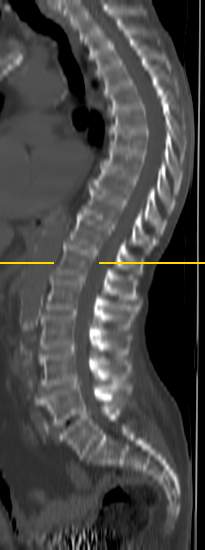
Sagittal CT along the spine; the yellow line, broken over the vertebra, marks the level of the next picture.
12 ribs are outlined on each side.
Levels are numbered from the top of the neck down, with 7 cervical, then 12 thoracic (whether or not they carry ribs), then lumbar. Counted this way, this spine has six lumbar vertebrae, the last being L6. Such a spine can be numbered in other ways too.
The line runs through the body of L1.
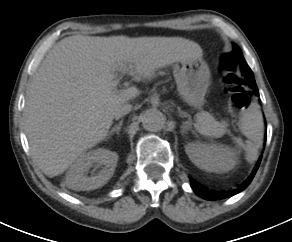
CT, axial slice, soft-tissue window.
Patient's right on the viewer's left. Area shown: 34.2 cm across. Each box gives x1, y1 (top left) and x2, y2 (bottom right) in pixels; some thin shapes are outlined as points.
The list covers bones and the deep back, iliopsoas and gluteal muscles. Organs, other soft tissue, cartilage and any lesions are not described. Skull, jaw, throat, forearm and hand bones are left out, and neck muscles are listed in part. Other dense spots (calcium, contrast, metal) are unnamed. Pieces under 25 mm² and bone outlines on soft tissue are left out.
Structures:
Part of T12: x1=142 y1=180 x2=167 y2=206
L1 vertebra: x1=133 y1=135 x2=174 y2=191
Left deep back muscles: x1=162 y1=190 x2=213 y2=221
Right deep back muscles: x1=93 y1=194 x2=147 y2=221
Right ribs: x1=18 y1=95 x2=23 y2=109 and x1=21 y1=134 x2=27 y2=152 and x1=110 y1=190 x2=122 y2=196 and x1=58 y1=192 x2=80 y2=203
Left ribs: x1=249 y1=63 x2=256 y2=70 and x1=260 y1=90 x2=265 y2=103 and x1=267 y1=124 x2=271 y2=143 and x1=182 y1=183 x2=191 y2=191 and x1=225 y1=192 x2=244 y2=204